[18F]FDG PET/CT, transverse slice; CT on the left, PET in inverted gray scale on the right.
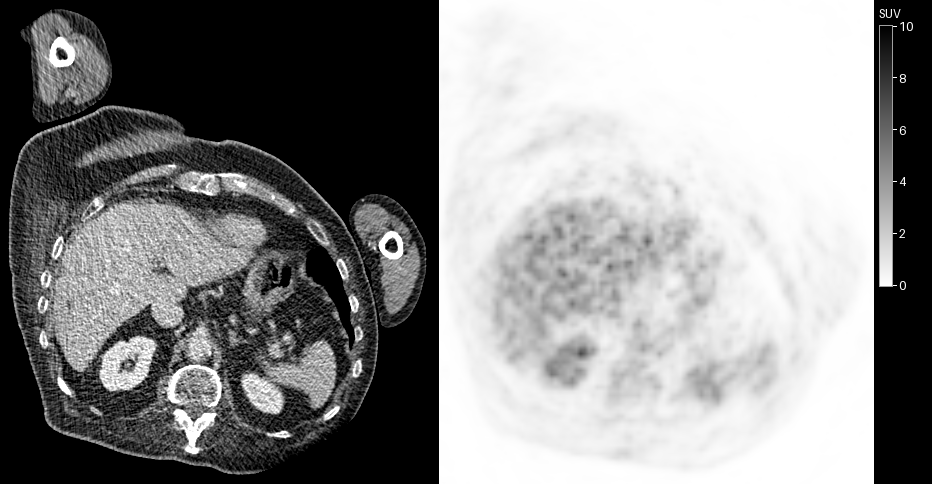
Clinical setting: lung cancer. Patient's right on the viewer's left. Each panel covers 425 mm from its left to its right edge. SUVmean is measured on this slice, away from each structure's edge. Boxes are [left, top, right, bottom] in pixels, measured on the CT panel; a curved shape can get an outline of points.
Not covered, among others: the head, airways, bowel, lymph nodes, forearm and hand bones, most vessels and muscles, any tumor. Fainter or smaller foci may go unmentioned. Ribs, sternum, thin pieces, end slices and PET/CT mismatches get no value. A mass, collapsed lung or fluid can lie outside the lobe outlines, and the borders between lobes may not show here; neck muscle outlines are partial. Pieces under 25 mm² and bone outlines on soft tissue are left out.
Lower chest and upper abdomen.
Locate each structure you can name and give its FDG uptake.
Left adrenal gland: [227, 330, 249, 344]. Left kidney [241, 373, 283, 413]: SUVmean 2.5. The right kidney is at [100, 336, 156, 390], SUVmean 3.7. The liver is at [53, 202, 249, 370], SUVmean 3.0. Left lower lobe: outline 329,287 342,288 350,305 348,321 353,330 353,340 341,320 340,308 329,292. The left upper lobe is at [309, 248, 342, 287], SUVmean 0.1. Spleen [267, 341, 336, 407]: SUVmean 1.9. Stomach [243, 251, 293, 315]: SUVmean 1.9. The right ventricle is at [218, 214, 265, 244], SUVmean 2.5. Aorta, [187, 334, 211, 361], SUVmean 2.4. Inferior vena cava, [152, 301, 183, 327], SUVmean 2.4. The portal and splenic vein is at [269, 344, 280, 355] and [154, 256, 157, 266]. Left deep back muscles, [201, 424, 262, 458], SUVmean 0.5. Right deep back muscles, [124, 421, 183, 452], SUVmean 0.6. Right psoas at [157, 385, 162, 403]. Left humerus, [379, 232, 402, 259], SUVmean 0.4. Right humerus, [49, 37, 74, 66], SUVmean 0.2. Vertebrae (parts of two levels) [167, 365, 220, 406] and [172, 410, 183, 427] and [177, 413, 214, 452]: SUVmean 1.8. Right ribs at [84, 199, 102, 215] and [52, 237, 63, 256] and [41, 271, 49, 286] and [38, 296, 46, 310] and [40, 331, 46, 346] and [58, 378, 69, 393] and [90, 407, 100, 413]. The left ribs are at [310, 223, 325, 243] and [337, 259, 346, 278] and [349, 296, 357, 310] and [355, 327, 362, 340] and [354, 361, 360, 375] and [324, 407, 339, 420] and [267, 431, 290, 437].
Increased uptake in or close to the right kidney lies at [111, 369, 116, 374] and [136, 348, 148, 357]; highest among them: peak SUV 7.0 in this picture.